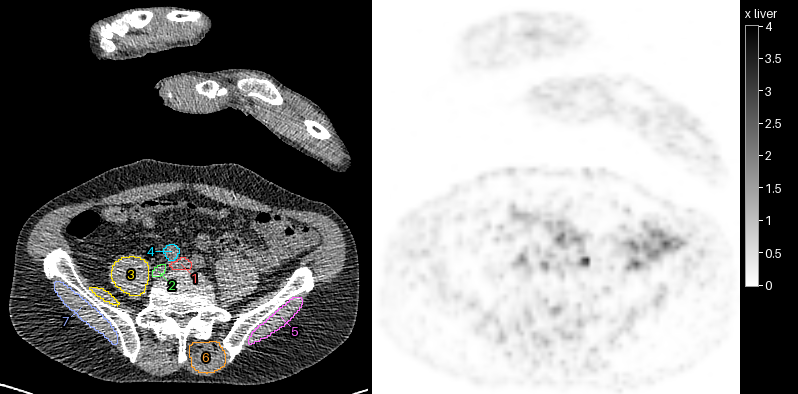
FDG PET/CT, axial slice; CT on the left, PET in inverted gray scale on the right.
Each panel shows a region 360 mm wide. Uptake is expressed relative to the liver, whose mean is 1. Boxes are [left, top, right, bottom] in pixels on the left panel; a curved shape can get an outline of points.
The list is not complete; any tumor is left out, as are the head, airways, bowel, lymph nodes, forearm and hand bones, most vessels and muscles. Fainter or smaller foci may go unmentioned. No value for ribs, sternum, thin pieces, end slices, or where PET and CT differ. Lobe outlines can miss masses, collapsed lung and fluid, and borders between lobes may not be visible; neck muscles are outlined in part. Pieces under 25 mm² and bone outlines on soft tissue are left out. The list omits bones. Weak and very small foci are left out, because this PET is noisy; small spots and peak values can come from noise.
Pelvic level.
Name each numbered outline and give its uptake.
1: left common iliac vein
2: right common iliac vein
3: right psoas and iliacus, mean uptake 0.2 times the liver's
4: right common iliac artery
5: left gluteus medius, mean uptake 0.1 times the liver's
6: left deep back muscles, mean uptake 0.2 times the liver's
7: right gluteus medius, mean uptake 0.2 times the liver's
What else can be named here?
Left common iliac artery: [191, 254, 205, 267]
Right deep back muscles: [140, 336, 177, 372]; mean uptake 0.3 times the liver's
Left psoas: [215, 257, 254, 300]; mean uptake 0.3 times the liver's
Left iliacus: [246, 299, 260, 309]
There is also increased uptake at [210, 258, 216, 264] (peak uptake 3.3 times the liver's mean), outside the named organs.